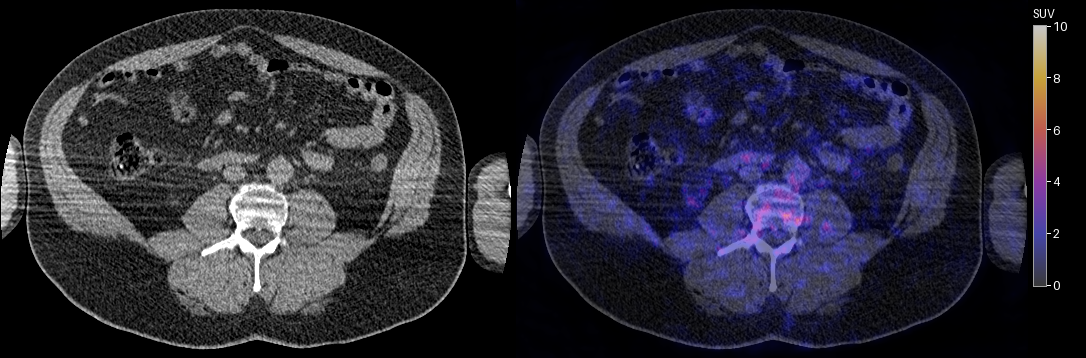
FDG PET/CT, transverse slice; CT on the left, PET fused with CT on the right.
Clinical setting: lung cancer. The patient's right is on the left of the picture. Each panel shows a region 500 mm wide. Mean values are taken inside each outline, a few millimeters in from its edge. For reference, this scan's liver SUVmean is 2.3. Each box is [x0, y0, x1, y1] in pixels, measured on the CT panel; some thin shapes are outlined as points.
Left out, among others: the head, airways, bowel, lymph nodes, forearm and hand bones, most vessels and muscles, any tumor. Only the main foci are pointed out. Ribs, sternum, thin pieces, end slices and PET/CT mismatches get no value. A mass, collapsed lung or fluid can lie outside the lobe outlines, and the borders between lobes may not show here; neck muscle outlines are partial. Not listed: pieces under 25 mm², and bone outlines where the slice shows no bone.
The slice passes through the abdomen.
The aorta is at [266, 156, 293, 183], SUVmean 2.2, similar to the liver. The inferior vena cava is at [223, 166, 245, 180], SUVmean 1.5, below the liver. Left deep back muscles [263, 252, 339, 311]: SUVmean 0.8. Right deep back muscles, [172, 253, 251, 311], SUVmean 0.8. Left psoas, [291, 190, 333, 239], SUVmean 1.3. Right psoas [183, 186, 227, 239]: SUVmean 1.2. Vertebra, outline 249,184 271,186 287,201 287,219 279,231 254,226 239,230 240,237 255,249 262,249 275,238 279,240 273,251 264,252 259,258 257,291 254,289 253,252 243,251 240,244 235,243 201,254 204,249 235,234 238,227 229,204 235,193, SUVmean 2.6.